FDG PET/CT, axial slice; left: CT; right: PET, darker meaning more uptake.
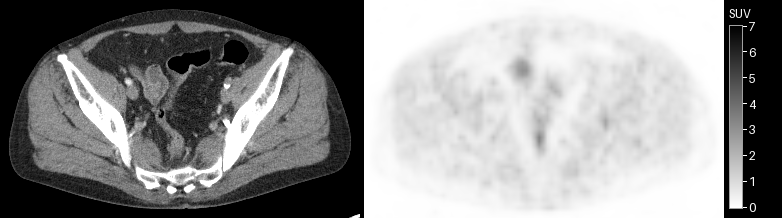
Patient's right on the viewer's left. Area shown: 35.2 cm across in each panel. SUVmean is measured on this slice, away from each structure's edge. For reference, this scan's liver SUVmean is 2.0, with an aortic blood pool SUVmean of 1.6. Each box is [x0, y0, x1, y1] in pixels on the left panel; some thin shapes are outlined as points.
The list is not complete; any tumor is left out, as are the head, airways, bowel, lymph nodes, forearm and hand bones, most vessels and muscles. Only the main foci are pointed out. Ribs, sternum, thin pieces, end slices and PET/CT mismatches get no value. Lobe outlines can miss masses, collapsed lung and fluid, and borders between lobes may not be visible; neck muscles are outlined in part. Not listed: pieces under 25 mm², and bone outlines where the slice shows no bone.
Pelvic level.
[{"structure": "left iliac artery", "location": "[224, 77, 231, 87]"}, {"structure": "right iliac artery", "location": "[124, 77, 131, 85]"}, {"structure": "left iliac vein", "location": "[221, 88, 231, 102]"}, {"structure": "right iliac vein", "location": "[127, 85, 138, 99]"}, {"structure": "left gluteus maximus", "location": "outline 313,136 322,137 326,145 325,155 319,159 276,168 256,175 235,189 219,190 219,182 224,177 261,154", "uptake": "SUVmean 0.6"}, {"structure": "right gluteus maximus", "location": "outline 36,136 125,169 143,186 142,195 132,195 98,179 44,167 36,161", "uptake": "SUVmean 0.7"}, {"structure": "left gluteus medius", "location": "[253, 66, 323, 150]", "uptake": "SUVmean 0.9"}, {"structure": "right gluteus medius", "location": "outline 38,74 48,77 51,98 60,115 92,142 105,146 108,152 98,152 88,145 52,141 35,133 30,122 30,103 32,83", "uptake": "SUVmean 0.9"}, {"structure": "left gluteus minimus", "location": "outline 295,60 302,63 303,70 291,105 272,124 261,127 261,120 283,92 287,66", "uptake": "SUVmean 0.8"}, {"structure": "right gluteus minimus", "location": "outline 53,66 61,69 72,98 100,135 78,127 64,112 53,90 50,76", "uptake": "SUVmean 0.8"}, {"structure": "left iliopsoas", "location": "[230, 46, 279, 104]", "uptake": "SUVmean 0.8"}, {"structure": "right iliopsoas", "location": "outline 76,54 123,86 125,99 122,107 109,104 82,75 72,61", "uptake": "SUVmean 0.9"}, {"structure": "left ilium", "location": "outline 287,48 292,52 274,104 257,123 235,161 224,168 229,125", "uptake": "SUVmean 1.2"}, {"structure": "right ilium", "location": "outline 62,54 122,117 129,162 124,162 118,146 82,112 66,69 58,59", "uptake": "SUVmean 1.1"}, {"structure": "sacrum", "location": "[136, 159, 222, 193]", "uptake": "SUVmean 0.8"}]